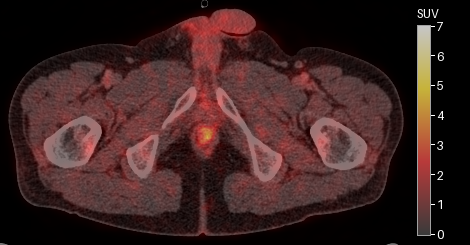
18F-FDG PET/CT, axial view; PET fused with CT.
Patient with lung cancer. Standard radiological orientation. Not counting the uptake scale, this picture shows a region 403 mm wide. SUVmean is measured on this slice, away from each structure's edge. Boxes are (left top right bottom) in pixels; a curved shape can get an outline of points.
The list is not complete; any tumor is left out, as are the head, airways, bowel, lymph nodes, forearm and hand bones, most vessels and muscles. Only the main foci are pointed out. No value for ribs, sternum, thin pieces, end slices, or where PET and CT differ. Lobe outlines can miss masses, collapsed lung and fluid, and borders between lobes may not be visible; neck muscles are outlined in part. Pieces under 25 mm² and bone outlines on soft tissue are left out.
Pelvis.
Structures:
- Left gluteus maximus: (226 175 362 212); SUVmean 0.7
- Right gluteus maximus: (46 170 179 212); SUVmean 0.7
- Left iliopsoas: (311 95 328 115); SUVmean 0.9
- Right iliopsoas: (84 98 102 115); SUVmean 0.9
- Left inferior pubic (ischiopubic) ramus and ischium: outline 215,87 220,87 231,99 251,135 279,153 279,168 270,180 260,180 255,175 251,152 218,104; SUVmean 1.0
- Right ischium: (126 133 159 177); SUVmean 1.1
- Right inferior pubic (ischiopubic) ramus: outline 191,87 196,89 196,94 190,106 167,123 165,128 161,128 167,116 175,108 178,99; SUVmean 1.2
- Left femur: (310 117 366 169); SUVmean 0.7
- Right femur: (44 116 101 167); SUVmean 0.7